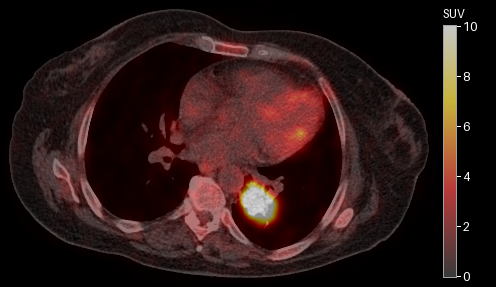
[18F]FDG PET/CT, transverse slice; PET fused with CT.
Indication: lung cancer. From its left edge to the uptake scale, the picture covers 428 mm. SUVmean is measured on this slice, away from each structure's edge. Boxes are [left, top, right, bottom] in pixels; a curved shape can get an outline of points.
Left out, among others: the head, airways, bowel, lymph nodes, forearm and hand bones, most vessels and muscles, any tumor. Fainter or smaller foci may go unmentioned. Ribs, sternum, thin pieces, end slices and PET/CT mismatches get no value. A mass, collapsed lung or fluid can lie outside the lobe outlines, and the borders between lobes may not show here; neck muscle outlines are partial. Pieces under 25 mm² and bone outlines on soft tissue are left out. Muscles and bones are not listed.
The slice passes through the chest.
Left lower lobe [233, 166, 339, 249]: SUVmean 0.7. Right lower lobe, [85, 142, 198, 219], SUVmean 0.5. The right middle lobe is at [88, 43, 219, 150], SUVmean 0.5. Left upper lobe outline 325,97 338,133 339,167 306,167 287,172 273,167 312,142 322,130: SUVmean 0.7. Myocardium outline 291,88 309,93 316,100 318,119 312,135 298,150 273,158 266,155 263,146 279,145 292,139 305,122 305,106 296,99 286,99 269,112 259,112 245,100: SUVmean 2.8. Left atrium [193, 125, 259, 162]: SUVmean 1.5. Right atrium [179, 77, 218, 125]: SUVmean 1.5. Left ventricle [237, 100, 305, 145]: SUVmean 2.4. Right ventricle, [216, 66, 292, 99], SUVmean 1.3. Aorta [219, 165, 244, 193] and [219, 106, 232, 119]: SUVmean 1.6.
A focus of increased uptake lies in the left lung field, in or next to the left lower lobe, at [236, 177, 280, 227]; peak above SUV 10, the top of the scale.